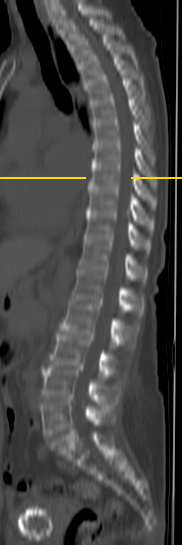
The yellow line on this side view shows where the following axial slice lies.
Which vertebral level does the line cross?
The line crosses the T9 vertebral body.
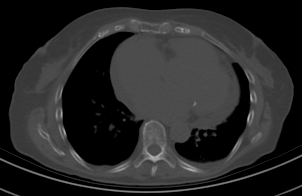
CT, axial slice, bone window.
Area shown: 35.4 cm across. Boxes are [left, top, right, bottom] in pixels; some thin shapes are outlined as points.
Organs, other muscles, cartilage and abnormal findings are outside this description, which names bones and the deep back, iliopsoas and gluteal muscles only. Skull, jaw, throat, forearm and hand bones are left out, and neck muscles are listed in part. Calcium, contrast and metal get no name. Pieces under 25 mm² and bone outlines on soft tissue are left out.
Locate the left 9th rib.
At [178, 160, 204, 172].
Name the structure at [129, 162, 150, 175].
Right deep back muscles.
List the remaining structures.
Right 4th rib: [73, 33, 102, 66]
Right 8th rib: [70, 150, 89, 169]
Left deep back muscles: [157, 163, 186, 177]
Right 5th rib: [55, 87, 61, 102]
Sternum: [137, 22, 163, 32]
Right 9th rib: [111, 162, 129, 172]
Left 4th rib: [207, 35, 229, 52]
Right 7th rib: [59, 126, 65, 140]
T9 vertebra: [133, 120, 175, 167]
Left 6th rib: [250, 92, 256, 103]
Left 8th rib: [227, 138, 241, 160]
Left 7th rib: [247, 111, 253, 125]
Left scapula: [252, 133, 260, 141]
Part of T8: [152, 165, 156, 174]
Left 5th rib: [245, 71, 254, 83]
Right 6th rib: [56, 109, 61, 121]
Right scapula: [38, 125, 63, 154]